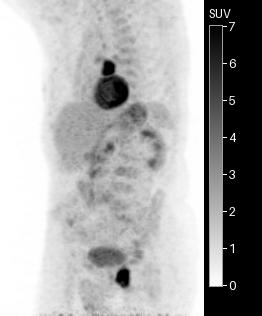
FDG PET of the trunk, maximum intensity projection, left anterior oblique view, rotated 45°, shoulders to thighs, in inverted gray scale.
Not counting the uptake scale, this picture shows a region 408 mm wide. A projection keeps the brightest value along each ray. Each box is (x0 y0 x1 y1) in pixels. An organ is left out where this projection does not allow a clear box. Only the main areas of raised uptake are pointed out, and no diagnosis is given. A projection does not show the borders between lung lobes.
Heart, (74 60 129 117), peak over SUV 7, where the scale ends. Liver, (49 99 126 180), projected value about SUV 2.4. The spleen is at (142 99 175 132), projected value about SUV 1.9. Stomach (72 97 151 177): peak SUV 5.2 in this picture. Left kidney (133 124 168 174): peak SUV 5.1 in this picture. Right kidney, (82 132 121 183), peak SUV 5.4 in this picture. The urinary bladder is at (84 243 132 271), peak SUV 5.3 in this picture.
An area of increased uptake lies in the chest, right of the midline, covering (94 54 122 76); peak over SUV 7, where the scale ends.
Further areas of uptake project over the abdomen or pelvis at (114 266 131 288); peak over SUV 7, where the scale ends.